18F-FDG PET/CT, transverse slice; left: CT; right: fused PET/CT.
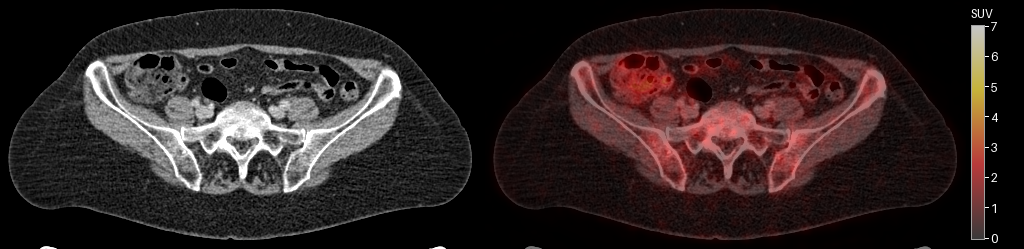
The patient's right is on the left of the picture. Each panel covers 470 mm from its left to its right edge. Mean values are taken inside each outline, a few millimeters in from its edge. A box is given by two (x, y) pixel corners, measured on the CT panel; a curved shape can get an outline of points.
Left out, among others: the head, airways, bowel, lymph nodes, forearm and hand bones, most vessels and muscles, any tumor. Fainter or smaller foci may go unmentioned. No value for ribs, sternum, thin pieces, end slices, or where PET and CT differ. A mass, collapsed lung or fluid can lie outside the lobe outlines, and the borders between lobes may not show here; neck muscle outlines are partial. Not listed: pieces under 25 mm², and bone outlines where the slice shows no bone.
Pelvic level.
| Structure | Location | Uptake |
|---|---|---|
| left iliac artery | (281, 100)-(288, 108) | - |
| right iliac artery | (190, 98)-(199, 107) | - |
| left iliac vein | (269, 106)-(285, 119) | - |
| right iliac vein | (195, 106)-(211, 119) | - |
| left paraspinal muscles | (247, 161)-(277, 193) | mean SUV 0.5 |
| right paraspinal muscles | (204, 160)-(236, 193) | mean SUV 0.6 |
| left gluteus maximus | (310, 172)-(329, 184) | - |
| right gluteus maximus | (147, 164)-(174, 184) | - |
| left gluteus medius | outline (392, 100) (397, 103) (396, 116) (382, 136) (333, 167) (318, 168) (321, 158) (334, 144) | mean SUV 0.7 |
| right gluteus medius | outline (86, 91) (151, 140) (168, 158) (168, 167) (118, 142) (93, 125) (84, 107) | mean SUV 0.8 |
| left iliopsoas muscle | (287, 91)-(369, 127) | mean SUV 0.9 |
| right iliopsoas muscle | (123, 97)-(192, 125) | mean SUV 1.1 |
| left iliac bone | outline (384, 68) (391, 69) (399, 78) (397, 96) (330, 142) (312, 164) (302, 184) (294, 190) (284, 191) (283, 174) (287, 161) (293, 152) (303, 147) (307, 131) (336, 128) (356, 115) (374, 91) | mean SUV 1.5 |
| right iliac bone | outline (96, 60) (105, 64) (112, 91) (124, 108) (146, 123) (179, 131) (180, 139) (196, 158) (202, 177) (199, 190) (187, 187) (175, 174) (172, 161) (151, 136) (98, 96) (87, 76) (87, 68) | mean SUV 1.5 |
| sacrum | (181, 106)-(305, 173) | mean SUV 1.6 |